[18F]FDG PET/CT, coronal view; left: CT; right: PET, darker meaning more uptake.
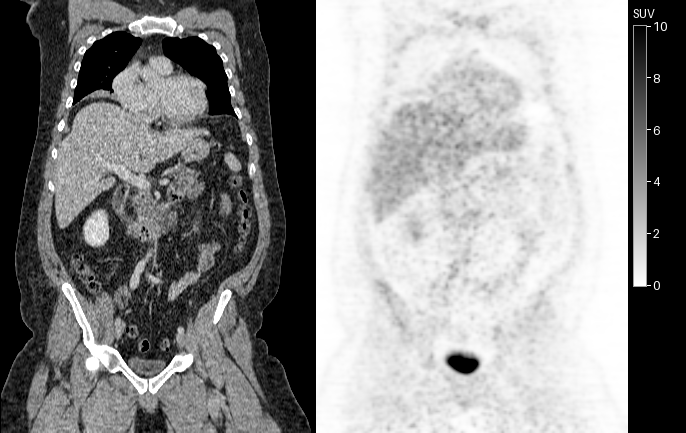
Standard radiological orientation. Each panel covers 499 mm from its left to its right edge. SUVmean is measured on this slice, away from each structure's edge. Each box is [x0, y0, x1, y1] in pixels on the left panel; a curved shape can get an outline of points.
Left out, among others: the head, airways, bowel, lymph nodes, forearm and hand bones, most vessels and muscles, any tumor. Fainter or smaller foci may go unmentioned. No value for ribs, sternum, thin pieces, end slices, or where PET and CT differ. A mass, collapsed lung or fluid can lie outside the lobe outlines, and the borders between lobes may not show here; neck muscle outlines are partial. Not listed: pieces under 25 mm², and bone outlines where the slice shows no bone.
The plane lies in the middle of the trunk.
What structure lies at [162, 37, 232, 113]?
Upper lobe of the left lung, mean SUV 0.4.
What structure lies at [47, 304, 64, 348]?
Right gluteus medius, mean SUV 1.0.
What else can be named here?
Stomach with its contents: [181, 137, 209, 160]; mean SUV 2.2
Portal or splenic vein: outline 101,163 114,163 115,165 123,163 129,171 147,180 150,185 147,188 132,185 128,181 124,181 114,171 107,170 and [159, 178, 168, 185]; mean SUV 2.1
Spleen: [224, 152, 240, 171]
Middle lobe of the right lung: [74, 69, 121, 100]; mean SUV 0.6
Left pubis: outline 184,352 192,352 193,363 184,370 174,370 160,384 157,391 151,393 149,391 149,379 159,375 169,365 175,354 183,354; mean SUV 1.4
Upper lobe of the right lung: [79, 32, 140, 76]; mean SUV 0.5
Pulmonary trunk: [149, 56, 170, 74]; mean SUV 1.4
Heart muscle: outline 172,73 187,73 203,82 206,106 203,113 189,123 171,123 164,119 158,111 154,92 159,94 166,108 177,116 187,116 199,106 199,92 192,81 176,80 166,83 163,80 165,75 171,75; mean SUV 1.9
Left iliac artery: [147, 274, 159, 282] and [177, 326, 182, 333]
Left ribs: [199, 34, 206, 40] and [213, 43, 219, 48] and [220, 54, 226, 61] and [225, 69, 231, 78] and [229, 86, 234, 95] and [235, 109, 240, 119] and [247, 133, 251, 143] and [249, 163, 254, 173]
Lower lobe of the left lung: [232, 112, 234, 115]
Right gluteus minimus: [63, 296, 78, 346]; mean SUV 1.0
Left gluteus minimus: [221, 307, 231, 320]
Right femur: [85, 356, 99, 370]
Left iliopsoas muscle: [185, 291, 228, 387]; mean SUV 1.1
Right ribs: [102, 30, 111, 36] and [87, 37, 93, 42] and [79, 47, 85, 53] and [74, 62, 79, 70] and [70, 79, 76, 87] and [65, 97, 71, 108] and [58, 120, 62, 130] and [51, 148, 55, 156] and [49, 182, 52, 188]
Left ventricle: [155, 81, 199, 115]; mean SUV 2.0
Left external iliac or femoral vein: [175, 332, 184, 346]; mean SUV 1.8
Right iliac artery: [129, 261, 144, 288] and [115, 317, 120, 323]; mean SUV 2.4
Bladder: [128, 358, 164, 374]; peak above the display maximum of SUV 10
Right atrium: [112, 66, 154, 119]; mean SUV 1.9
Left iliac bone: outline 225,289 229,289 230,297 223,306 218,320 213,325 214,315 219,305 222,291; mean SUV 2.0
Right iliopsoas muscle: [75, 291, 112, 344] and [71, 373, 89, 404]; mean SUV 1.3
Pancreas: [132, 189, 152, 218] and [168, 163, 196, 181]; mean SUV 2.2
Right iliac vein: [115, 322, 123, 336]; mean SUV 1.6
Right iliac bone, acetabulum and pubis: outline 63,283 70,285 92,332 94,342 108,345 118,352 120,359 127,368 136,377 146,382 146,389 143,393 138,393 132,382 120,370 109,372 85,346 82,328 77,321 73,307 63,293; mean SUV 1.9
Sternum: [138, 17, 175, 35]
Liver: [53, 114, 207, 228]; mean SUV 2.9
Aorta: [139, 67, 158, 85] and [146, 249, 150, 256]; mean SUV 2.3
Right kidney: [82, 210, 107, 246]
Right ventricle: [148, 90, 154, 98]